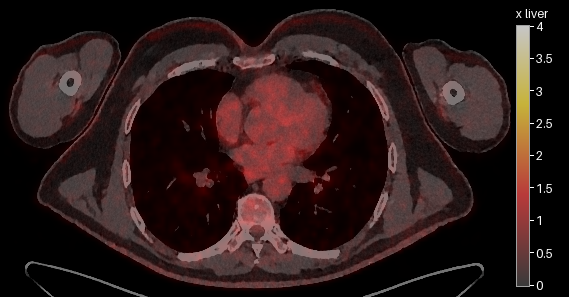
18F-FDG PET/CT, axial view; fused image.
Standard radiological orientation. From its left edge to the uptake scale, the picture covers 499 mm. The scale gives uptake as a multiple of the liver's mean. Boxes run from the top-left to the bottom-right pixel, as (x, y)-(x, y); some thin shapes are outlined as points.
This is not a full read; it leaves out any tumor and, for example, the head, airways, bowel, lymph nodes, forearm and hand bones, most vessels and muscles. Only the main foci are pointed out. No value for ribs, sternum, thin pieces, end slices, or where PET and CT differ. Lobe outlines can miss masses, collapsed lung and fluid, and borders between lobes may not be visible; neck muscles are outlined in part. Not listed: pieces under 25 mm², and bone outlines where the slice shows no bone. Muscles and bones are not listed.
Thoracic level.
[{"structure": "left lower lobe", "location": "(280, 146)-(388, 249)", "uptake": "mean uptake 0.2 times the liver's"}, {"structure": "right lower lobe", "location": "(129, 148)-(247, 251)", "uptake": "mean uptake 0.2 times the liver's"}, {"structure": "right middle lobe", "location": "(131, 69)-(231, 157)", "uptake": "mean uptake 0.2 times the liver's"}, {"structure": "left upper lobe", "location": "(291, 60)-(386, 165)", "uptake": "mean uptake 0.2 times the liver's"}, {"structure": "myocardium", "location": "(277, 92)-(332, 149)", "uptake": "mean uptake 0.7 times the liver's"}, {"structure": "left atrium", "location": "(234, 136)-(293, 172)", "uptake": "mean uptake 0.9 times the liver's"}, {"structure": "right atrium", "location": "(214, 95)-(241, 140)", "uptake": "mean uptake 0.9 times the liver's"}, {"structure": "left ventricle", "location": "(276, 112)-(315, 140)"}, {"structure": "right ventricle", "location": "(247, 73)-(306, 112)", "uptake": "mean uptake 0.8 times the liver's"}, {"structure": "aorta", "location": "(244, 112)-(273, 141) and (263, 174)-(291, 200)", "uptake": "mean uptake 0.9 times the liver's"}]